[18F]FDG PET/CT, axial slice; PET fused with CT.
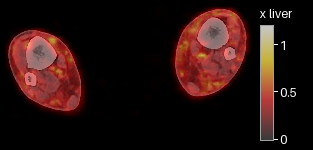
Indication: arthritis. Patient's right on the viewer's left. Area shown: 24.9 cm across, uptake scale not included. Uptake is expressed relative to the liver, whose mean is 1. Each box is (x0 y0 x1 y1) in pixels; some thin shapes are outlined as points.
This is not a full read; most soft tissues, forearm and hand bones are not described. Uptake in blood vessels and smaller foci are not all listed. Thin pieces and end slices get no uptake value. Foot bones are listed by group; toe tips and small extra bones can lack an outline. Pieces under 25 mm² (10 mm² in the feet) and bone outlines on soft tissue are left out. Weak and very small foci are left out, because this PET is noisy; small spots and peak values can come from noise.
The slice passes through the lower legs.
Structures:
Left fibula: (224 46 236 59)
Right fibula: (25 72 36 85)
Left tibia: (198 17 228 48); mean uptake 0.1 times the liver's
Right tibia: (26 35 56 70); mean uptake 0.1 times the liver's